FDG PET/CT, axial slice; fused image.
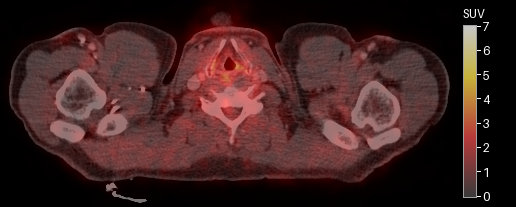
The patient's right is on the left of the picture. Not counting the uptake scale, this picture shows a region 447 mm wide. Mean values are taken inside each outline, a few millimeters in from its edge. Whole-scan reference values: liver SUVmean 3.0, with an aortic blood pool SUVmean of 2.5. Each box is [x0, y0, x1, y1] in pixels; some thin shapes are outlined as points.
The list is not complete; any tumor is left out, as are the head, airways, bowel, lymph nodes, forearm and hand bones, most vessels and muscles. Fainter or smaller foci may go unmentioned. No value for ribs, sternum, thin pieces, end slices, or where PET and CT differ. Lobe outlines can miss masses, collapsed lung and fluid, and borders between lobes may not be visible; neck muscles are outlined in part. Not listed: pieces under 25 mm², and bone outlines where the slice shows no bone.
Middle of the neck.
Anatomy and uptake:
- Left paraspinal muscles (part): [245, 127, 258, 146]
- Right paraspinal muscles (part): [196, 129, 221, 146]; mean SUV 1.1
- Left clavicle: [324, 121, 358, 148]; mean SUV 1.1
- Right clavicle: [96, 113, 125, 134]; mean SUV 0.8
- Left humerus: [352, 81, 399, 131]; mean SUV 0.7
- Right humerus: [56, 69, 105, 121]; mean SUV 0.6
- Left scapula: [366, 126, 399, 148]; mean SUV 0.8
- Right scapula: [51, 118, 84, 141]; mean SUV 0.8
- Cervical vertebra: outline 250,87 252,89 246,95 248,99 263,93 258,99 261,108 245,115 233,132 230,125 217,115 202,109 201,98 215,102 218,96 214,93 233,98 236,93 246,92; mean SUV 1.7